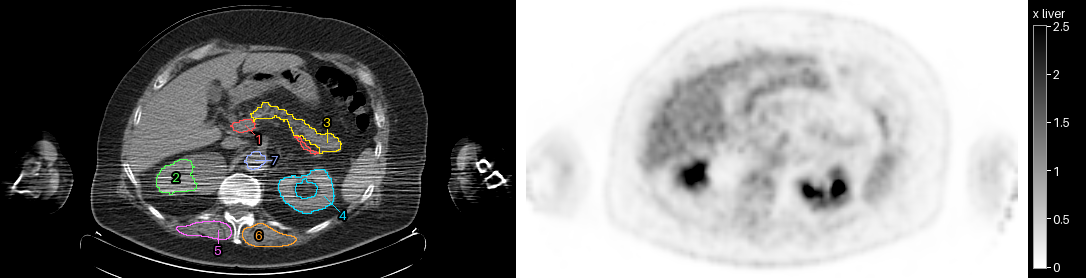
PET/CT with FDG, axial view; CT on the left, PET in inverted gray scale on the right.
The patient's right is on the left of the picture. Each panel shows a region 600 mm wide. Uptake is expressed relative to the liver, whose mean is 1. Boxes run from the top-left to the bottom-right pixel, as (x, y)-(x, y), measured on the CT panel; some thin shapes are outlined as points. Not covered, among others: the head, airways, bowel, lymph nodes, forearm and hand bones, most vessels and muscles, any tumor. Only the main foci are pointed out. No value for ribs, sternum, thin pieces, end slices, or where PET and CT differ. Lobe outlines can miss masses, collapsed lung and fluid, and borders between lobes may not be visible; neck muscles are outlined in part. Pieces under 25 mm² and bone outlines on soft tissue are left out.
The slice passes through the abdomen.
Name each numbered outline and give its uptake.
1: portal and splenic vein
2: right kidney, mean uptake 2.1 times the liver's
3: pancreas, mean uptake 0.7 times the liver's
4: left kidney, mean uptake 2.0 times the liver's
5: right deep back muscles, mean uptake 0.4 times the liver's
6: left deep back muscles, mean uptake 0.3 times the liver's
7: aorta, mean uptake 1.0 times the liver's
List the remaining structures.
Gallbladder: (207, 82)-(220, 99)
Liver: outline (233, 51) (247, 54) (293, 54) (305, 62) (299, 67) (244, 73) (243, 60) (237, 66) (237, 80) (232, 92) (221, 87) (218, 80) (214, 80) (206, 93) (208, 99) (204, 121) (213, 123) (222, 133) (218, 140) (165, 156) (147, 168) (134, 168) (130, 162) (130, 142) (136, 136) (143, 111) (156, 93) (189, 68); mean uptake on this slice 1.1 times the whole liver's mean
Spleen: (342, 148)-(373, 201); mean uptake 0.8 times the liver's
Stomach: (236, 68)-(319, 106); mean uptake 1.0 times the liver's
Inferior vena cava: (221, 136)-(242, 147)
Vertebrae (parts of two levels): (220, 174)-(259, 205) and (226, 201)-(247, 203) and (249, 214)-(253, 224) and outline (228, 215) (236, 220) (248, 217) (250, 224) (244, 223) (239, 229) (238, 239) (240, 242) (234, 242) (235, 231) (233, 225) (225, 217); mean uptake 1.0 times the liver's
Right ribs: (155, 81)-(162, 87) and (135, 107)-(140, 123) and (124, 164)-(135, 182) and (149, 206)-(161, 218) and (198, 214)-(208, 218)
Left ribs: (375, 143)-(380, 156) and (363, 185)-(373, 199) and (308, 220)-(329, 232) and (269, 222)-(288, 228)
Increased uptake in or close to the left kidney lies at (286, 184)-(306, 198) and (315, 179)-(329, 198); brightest of these: peak above 2.5 times the liver's mean, the top of the scale. Increased uptake in or close to the right kidney lies at (166, 162)-(189, 186); peak above 2.5 times the liver's mean, the top of the scale.